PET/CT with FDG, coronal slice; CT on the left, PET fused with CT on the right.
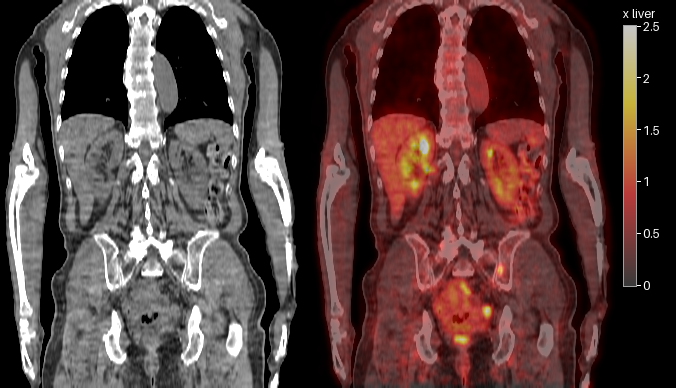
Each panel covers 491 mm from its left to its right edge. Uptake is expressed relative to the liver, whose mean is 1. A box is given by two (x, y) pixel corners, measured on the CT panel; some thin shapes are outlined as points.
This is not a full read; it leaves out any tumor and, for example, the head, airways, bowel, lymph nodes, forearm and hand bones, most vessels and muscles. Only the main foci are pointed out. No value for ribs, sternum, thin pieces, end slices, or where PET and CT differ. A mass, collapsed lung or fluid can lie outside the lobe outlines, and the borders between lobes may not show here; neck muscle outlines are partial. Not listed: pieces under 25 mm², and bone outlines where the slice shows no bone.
The plane lies in the back part of the trunk.
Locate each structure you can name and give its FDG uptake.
On this slice:
- Left kidney: (169, 141)-(206, 206); mean uptake 1.2 times the liver's
- Right kidney: (86, 128)-(122, 193); mean uptake 1.5 times the liver's
- Liver: (62, 116)-(113, 218); here 1.0 times the whole liver's mean
- Left lower lobe: (157, 6)-(232, 127); mean uptake 0.3 times the liver's
- Right lower lobe: (62, 38)-(126, 124); mean uptake 0.3 times the liver's
- Right upper lobe: (70, 6)-(126, 58); mean uptake 0.3 times the liver's
- Spleen: (174, 119)-(231, 146); mean uptake 0.7 times the liver's
- Aorta: (153, 53)-(178, 112); mean uptake 0.7 times the liver's
- Left deep back muscles: (152, 185)-(181, 231) and (149, 0)-(157, 5); mean uptake 0.3 times the liver's
- Right deep back muscles: (115, 185)-(142, 237) and (132, 0)-(141, 5); mean uptake 0.3 times the liver's
- Left gluteus maximus: (229, 275)-(250, 318); mean uptake 0.3 times the liver's
- Right gluteus maximus: (66, 288)-(87, 321) and (65, 335)-(85, 381); mean uptake 0.3 times the liver's
- Left gluteus medius: (203, 241)-(241, 303); mean uptake 0.3 times the liver's
- Right gluteus medius: (68, 238)-(104, 303); mean uptake 0.3 times the liver's
- Left ilium: (184, 232)-(218, 290); mean uptake 0.6 times the liver's
- Left hip bone: (181, 307)-(203, 365); mean uptake 0.3 times the liver's
- Right ilium: (94, 235)-(121, 290); mean uptake 0.6 times the liver's
- Right hip bone: (103, 310)-(125, 362); mean uptake 0.3 times the liver's
- Sacrum: (160, 247)-(185, 281) and (119, 244)-(143, 284) and (141, 263)-(163, 274); mean uptake 0.5 times the liver's
- Left femur: (226, 322)-(242, 359)
- Left humerus: (255, 147)-(266, 174); mean uptake 0.1 times the liver's
- Right humerus: (23, 144)-(38, 180); mean uptake 0.2 times the liver's
- Left scapula: outline (201, 0) (210, 0) (214, 18) (225, 19) (226, 27) (217, 27) (214, 19) (212, 18) (210, 6) (207, 5) (206, 2) (201, 2)
- Right scapula: outline (84, 0) (91, 0) (91, 2) (86, 2) (85, 5) (81, 5) (80, 8) (77, 9) (72, 27) (70, 30) (67, 30) (66, 33) (64, 33) (62, 30) (64, 22) (72, 21) (75, 15) (75, 9) (77, 9) (80, 3) (83, 3)
- Vertebrae (parts of 14 levels): (125, 0)-(131, 5) and (158, 0)-(164, 8) and (134, 6)-(154, 15) and (132, 13)-(152, 37) and (129, 34)-(151, 52) and (127, 50)-(151, 65) and (126, 66)-(152, 77) and (128, 78)-(154, 96) and (130, 94)-(155, 112) and (130, 113)-(158, 130) and (129, 131)-(161, 146) and (127, 153)-(142, 180) and (147, 153)-(158, 180) and (155, 169)-(159, 184) and (132, 172)-(135, 184) and (170, 178)-(173, 184) and (142, 181)-(148, 196) and (145, 203)-(149, 218) and (147, 222)-(151, 234) and outline (131, 235) (134, 235) (137, 244) (143, 244) (148, 238) (154, 238) (159, 244) (168, 244) (167, 249) (160, 249) (160, 247) (155, 246) (154, 243) (148, 243) (143, 249) (136, 249) (136, 244) (133, 243); mean uptake 0.7 times the liver's
- Right ribs: outline (101, 0) (120, 0) (120, 2) (119, 5) (101, 5) (100, 8) (95, 8) (94, 12) (89, 12) (88, 15) (86, 15) (86, 9) (89, 9) (90, 6) (94, 6) (95, 3) (100, 3) and (127, 13)-(132, 24) and (73, 28)-(80, 37) and (66, 50)-(71, 58) and (62, 69)-(66, 77) and (59, 91)-(63, 102) and (56, 116)-(61, 130) and (125, 138)-(128, 146) and (59, 147)-(63, 159) and (67, 178)-(70, 187)
- Left ribs: outline (169, 0) (188, 0) (189, 3) (195, 3) (196, 6) (200, 6) (205, 15) (196, 12) (196, 9) (190, 8) (189, 5) (166, 5) and (154, 16)-(160, 27) and (207, 28)-(215, 37) and (216, 50)-(222, 58) and (223, 72)-(229, 83) and (229, 97)-(233, 112) and (234, 125)-(237, 137) and (163, 138)-(164, 143) and (232, 156)-(236, 168) and (226, 185)-(230, 193)
On PET there is increased uptake at (179, 150)-(180, 155), in or next to the left kidney (peak uptake 2.1 times the liver's mean). Increased uptake in or close to the right kidney lies at (102, 181)-(105, 184), (108, 138)-(116, 152) and (114, 166)-(117, 171); brightest of these: peak above 2.5 times the liver's mean, the top of the scale.
There is increased uptake outside the named organs at (174, 307)-(178, 312) (peak above 2.5 times the liver's mean, the top of the scale). Uptake is also increased at (146, 338)-(153, 340) (peak uptake 2.3 times the liver's mean).